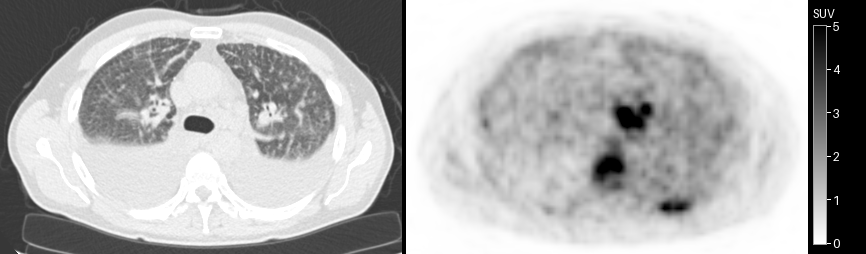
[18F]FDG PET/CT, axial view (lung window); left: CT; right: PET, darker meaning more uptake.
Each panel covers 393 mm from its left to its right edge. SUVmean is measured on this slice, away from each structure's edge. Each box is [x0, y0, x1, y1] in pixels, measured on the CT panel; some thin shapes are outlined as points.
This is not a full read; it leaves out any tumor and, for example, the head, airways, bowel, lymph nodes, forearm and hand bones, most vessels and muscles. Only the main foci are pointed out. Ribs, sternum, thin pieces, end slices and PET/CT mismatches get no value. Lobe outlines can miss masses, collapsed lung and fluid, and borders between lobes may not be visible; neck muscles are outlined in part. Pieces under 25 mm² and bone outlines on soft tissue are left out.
The slice passes through the chest.
Outlined structures:
Right upper lobe: [78, 37, 199, 150]; SUVmean about 1.5
Aorta: [185, 62, 220, 98] and [212, 131, 240, 163]; SUVmean about 1.7
Left deep back muscles: [211, 208, 245, 230]; SUVmean about 0.8
Right deep back muscles: [169, 207, 200, 230]; SUVmean about 0.9
Left scapula: outline 366,143 370,144 370,153 367,159 351,168 343,189 326,203 328,196 337,192 344,184 349,164 357,157
Right scapula: outline 42,138 48,142 51,153 60,164 68,182 77,187 88,202 66,183 57,164 39,152 37,143
Sternum: [191, 27, 221, 38]
Vertebrae (parts of two levels): [189, 155, 218, 174] and [186, 182, 200, 200] and [204, 184, 235, 214] and [198, 205, 211, 231] and [173, 205, 185, 214]
Right ribs: [97, 42, 128, 67] and [69, 90, 80, 121] and [74, 154, 97, 193] and outline 182,180 186,183 186,192 164,218 135,217 132,213 147,211 168,202 178,193
Left ribs: [272, 41, 307, 63] and [326, 82, 341, 104] and [332, 128, 344, 161] and outline 224,178 239,199 263,210 277,210 310,198 288,217 243,217 220,189 220,181
There is a focus of increased uptake in the chest, left of the midline, next to the aorta (peak over SUV 5, where the scale ends), at [206, 101, 248, 130]. There is a focus of increased uptake in the chest, near the midline, next to the spine and the aorta (peak over SUV 5, where the scale ends), at [186, 139, 220, 189]. Focal uptake in the chest, left of the midline, next to a left rib, at [252, 197, 285, 210]: peak over SUV 5, where the scale ends. A focus of increased uptake lies in the chest, left of the midline, at [230, 92, 235, 99]; peak SUV 3.1 in this picture. At the edge of a vertebra, degenerative change or muscle can take up FDG; infection, inflammation or a tumor can look the same.